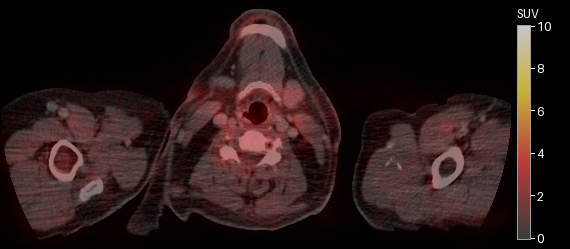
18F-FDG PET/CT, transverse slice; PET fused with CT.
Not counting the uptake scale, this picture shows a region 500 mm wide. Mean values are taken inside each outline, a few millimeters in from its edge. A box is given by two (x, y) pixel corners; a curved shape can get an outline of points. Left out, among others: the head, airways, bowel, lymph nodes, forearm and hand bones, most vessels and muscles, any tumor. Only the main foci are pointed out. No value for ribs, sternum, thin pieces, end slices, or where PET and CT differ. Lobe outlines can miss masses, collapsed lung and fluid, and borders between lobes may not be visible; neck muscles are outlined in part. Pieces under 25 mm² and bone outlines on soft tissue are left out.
Level of the middle cervical spine.
[{"structure": "left humerus", "location": "(431, 148)-(462, 189)", "uptake": "SUVmean 0.7"}, {"structure": "right humerus", "location": "(49, 140)-(83, 182)", "uptake": "SUVmean 1.4"}, {"structure": "right scapula", "location": "(79, 179)-(103, 201)"}, {"structure": "cervical vertebrae (parts of two levels)", "location": "(240, 131)-(280, 164) and (220, 147)-(237, 160)", "uptake": "SUVmean 2.3"}]